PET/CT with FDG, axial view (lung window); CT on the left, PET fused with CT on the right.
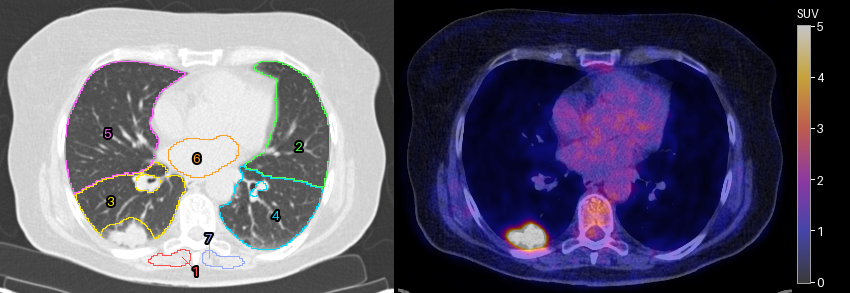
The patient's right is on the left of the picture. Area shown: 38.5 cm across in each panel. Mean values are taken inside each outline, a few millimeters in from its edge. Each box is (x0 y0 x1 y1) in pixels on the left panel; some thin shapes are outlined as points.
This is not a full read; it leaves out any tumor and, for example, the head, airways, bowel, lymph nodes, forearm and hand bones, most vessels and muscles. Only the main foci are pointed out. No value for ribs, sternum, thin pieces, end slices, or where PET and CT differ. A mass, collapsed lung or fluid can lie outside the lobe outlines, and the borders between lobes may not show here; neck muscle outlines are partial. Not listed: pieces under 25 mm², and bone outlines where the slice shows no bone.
Chest.
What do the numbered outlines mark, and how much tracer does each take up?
1: right deep back muscles, SUVmean 1.0
2: left upper lobe, SUVmean 0.4
3: right lower lobe, SUVmean 0.6
4: left lower lobe, SUVmean 0.5
5: right middle lobe, SUVmean 0.4
6: left atrium, SUVmean 1.7
7: left deep back muscles, SUVmean 1.0
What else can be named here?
Myocardium: outline 248,89 267,90 275,101 272,128 264,143 256,149 245,149 242,144 252,139 262,126 262,102 256,98 248,101 232,117 219,112 220,107; SUVmean 1.4
Right atrium: (153 90 185 137); SUVmean 1.6
Left ventricle: (214 99 262 145); SUVmean 1.9
Right ventricle: (186 72 249 108); SUVmean 1.4
Aorta: (206 175 233 201) and (186 107 212 134); SUVmean 1.8
Sternum: (182 51 217 65)
Vertebrae (parts of two levels): (163 195 229 254) and (193 252 199 263); SUVmean 2.5
Right ribs: (91 51 118 68) and (57 118 65 157) and (66 190 84 228) and (114 247 153 257)
Left ribs: (280 55 309 74) and (330 115 336 145) and (322 172 332 205) and outline 303,235 304,237 299,245 289,254 279,258 257,257 276,252
Focal uptake in the chest, right of the midline, next to the right lower lobe and a right rib, at (107 222 149 249): peak above SUV 5, the top of the scale.